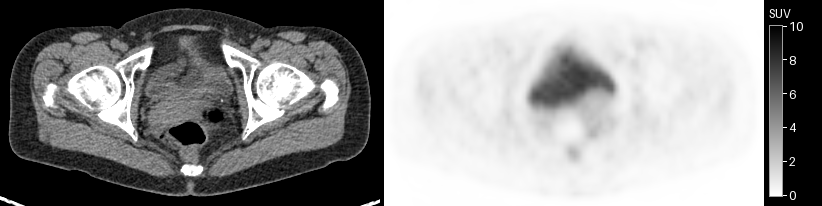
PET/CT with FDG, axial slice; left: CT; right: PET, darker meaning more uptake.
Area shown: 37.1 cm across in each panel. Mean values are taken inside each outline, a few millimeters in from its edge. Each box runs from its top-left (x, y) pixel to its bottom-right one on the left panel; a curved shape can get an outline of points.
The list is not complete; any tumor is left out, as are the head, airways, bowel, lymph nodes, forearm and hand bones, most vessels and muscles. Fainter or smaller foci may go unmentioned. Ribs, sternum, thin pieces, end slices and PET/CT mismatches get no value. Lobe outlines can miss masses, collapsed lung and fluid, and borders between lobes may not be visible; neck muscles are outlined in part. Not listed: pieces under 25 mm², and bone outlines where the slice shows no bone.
The slice passes through the pelvis.
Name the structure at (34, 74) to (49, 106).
Right gluteus medius.
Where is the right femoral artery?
At (111, 40) to (118, 48).
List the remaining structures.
Left gluteus maximus: outline (330, 112) (338, 112) (343, 117) (341, 131) (330, 142) (268, 157) (233, 173) (217, 174) (214, 171) (214, 163) (222, 155); SUVmean 0.6
Right hip bone around the acetabulum: outline (147, 47) (153, 47) (149, 65) (133, 77) (129, 109) (133, 137) (115, 123) (103, 120) (99, 114) (103, 107) (121, 100) (127, 89) (116, 68) (117, 63); SUVmean 1.1
Left femur: (257, 62) to (338, 109); SUVmean 0.5
Left iliopsoas: (267, 41) to (296, 60); SUVmean 0.6
Right gluteus maximus: outline (42, 115) (87, 127) (159, 155) (169, 164) (169, 173) (157, 176) (110, 157) (54, 145) (40, 134); SUVmean 0.6
Left femoral artery: (262, 40) to (269, 45)
Left femoral vein: (251, 40) to (261, 49)
Right femur: (64, 65) to (120, 110) and (44, 84) to (59, 106); SUVmean 0.7
Coccyx or lowest sacrum: (182, 164) to (202, 174)
Right iliopsoas: (85, 43) to (112, 60); SUVmean 0.7
Urinary bladder: outline (181, 40) (188, 40) (200, 57) (222, 69) (230, 82) (230, 93) (180, 86) (156, 98) (147, 94) (149, 79) (159, 67) (171, 67) (174, 72) (172, 80) (178, 86) (185, 78) (199, 74) (200, 70) (192, 62) (193, 55) (187, 47) (180, 45); peak SUV 7.8 in this picture
Left hip bone around the acetabulum: outline (222, 44) (258, 61) (250, 81) (253, 96) (283, 110) (275, 119) (260, 123) (246, 137) (242, 136) (248, 123) (243, 75) (238, 66) (228, 65); SUVmean 1.1
Right femoral vein: (117, 43) to (127, 51)